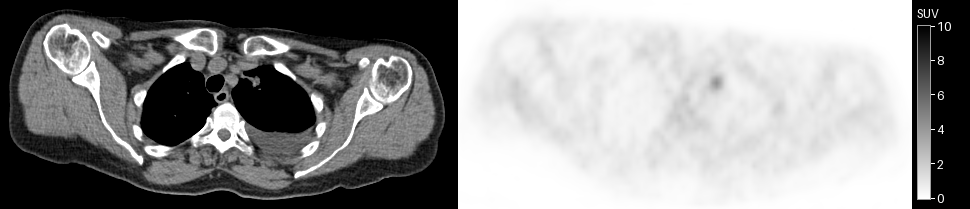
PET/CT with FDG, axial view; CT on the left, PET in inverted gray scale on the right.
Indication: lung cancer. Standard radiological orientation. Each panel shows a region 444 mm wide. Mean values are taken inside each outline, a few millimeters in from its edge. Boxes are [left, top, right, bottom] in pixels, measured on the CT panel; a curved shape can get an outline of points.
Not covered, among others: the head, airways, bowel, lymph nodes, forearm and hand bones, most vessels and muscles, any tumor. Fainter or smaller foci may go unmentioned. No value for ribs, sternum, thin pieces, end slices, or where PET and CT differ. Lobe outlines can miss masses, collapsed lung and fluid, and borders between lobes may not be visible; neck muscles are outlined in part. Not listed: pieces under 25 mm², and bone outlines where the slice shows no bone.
Thoracic level.
| Structure | Location | Uptake |
|---|---|---|
| left upper lobe | [233, 66, 313, 131] | SUVmean about 0.8 |
| right upper lobe | [142, 63, 215, 145] | SUVmean about 0.5 |
| left deep back muscles | [223, 149, 250, 168] | SUVmean about 0.9 |
| right deep back muscles | [186, 145, 216, 168] | SUVmean about 1.0 |
| left clavicle | [245, 37, 289, 54] | SUVmean about 0.8 |
| right clavicle | [174, 29, 216, 53] | SUVmean about 1.1 |
| left humerus | [369, 56, 411, 103] | SUVmean about 0.7 |
| right humerus | [44, 24, 90, 74] | SUVmean about 0.7 |
| left scapula | outline 365,88 382,103 381,108 361,118 355,125 347,144 330,158 314,169 296,176 298,171 317,165 344,143 352,127 357,101 and [360, 59, 368, 66] | SUVmean about 0.9 |
| right scapula | outline 91,61 100,77 99,98 104,118 120,139 125,134 131,136 134,142 131,149 141,157 140,162 105,126 90,91 73,80 73,76 and [93, 32, 108, 47] | SUVmean about 0.7 |
| vertebrae (parts of two levels) | [214, 103, 238, 118] and outline 216,116 238,119 236,136 249,146 249,155 235,145 224,150 212,142 194,145 200,137 213,132 | - |
| right ribs | [163, 56, 184, 72] and [134, 91, 145, 105] and [191, 118, 211, 141] and [134, 126, 141, 139] and [145, 146, 172, 156] | - |
| left ribs | [276, 65, 295, 79] and [311, 96, 322, 110] and [238, 122, 247, 140] and [316, 123, 324, 136] and [302, 142, 318, 156] | - |
There is a focus of increased uptake in the left lung field, in or next to the left upper lobe (peak SUV 4.2 in this picture), at [253, 77, 262, 88].